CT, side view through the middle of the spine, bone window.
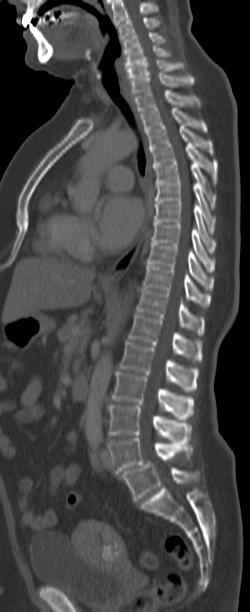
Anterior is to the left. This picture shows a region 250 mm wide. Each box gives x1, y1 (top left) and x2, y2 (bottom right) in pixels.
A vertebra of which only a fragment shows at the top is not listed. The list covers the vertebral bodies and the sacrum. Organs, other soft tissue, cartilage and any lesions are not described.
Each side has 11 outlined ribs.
Numbering runs down from C1 and counts 12 vertebrae as thoracic, with or without ribs. That leaves five lumbar vertebrae above the sacrum. Such a spine can be numbered in other ways too.
C2: x1=111 y1=0 x2=128 y2=26 (cut by the top edge). C3 at x1=120 y1=23 x2=134 y2=35. C4 at x1=124 y1=38 x2=139 y2=50. The C5 vertebra is at x1=127 y1=51 x2=143 y2=63. The C6 vertebra is at x1=129 y1=63 x2=147 y2=77. C7: x1=132 y1=78 x2=148 y2=92. T1 at x1=137 y1=94 x2=153 y2=109. T2: x1=143 y1=111 x2=159 y2=128. T3 at x1=148 y1=129 x2=167 y2=145. T4 at x1=153 y1=147 x2=173 y2=163. The T5 vertebra is at x1=156 y1=165 x2=178 y2=182. T6: x1=157 y1=183 x2=179 y2=200. T7: x1=156 y1=204 x2=181 y2=221. T8: x1=154 y1=225 x2=181 y2=243. T9 at x1=149 y1=246 x2=176 y2=266. T10 at x1=146 y1=267 x2=173 y2=287. The T11 vertebra is at x1=138 y1=291 x2=167 y2=314. The T12 vertebra is at x1=130 y1=315 x2=159 y2=341. L1 at x1=121 y1=343 x2=153 y2=371. L2 at x1=114 y1=374 x2=145 y2=401. L3 at x1=109 y1=405 x2=139 y2=434. L4: x1=109 y1=439 x2=142 y2=468. The L5 vertebra is at x1=124 y1=465 x2=159 y2=497. Sacrum and coccyx: x1=141 y1=486 x2=212 y2=590.